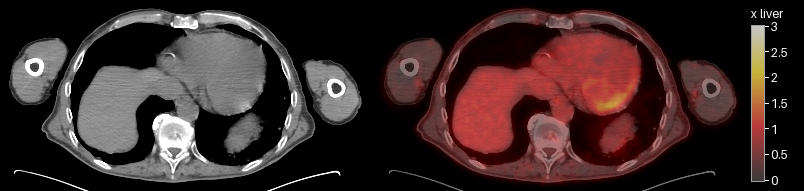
FDG PET/CT, axial view; CT on the left, PET fused with CT on the right.
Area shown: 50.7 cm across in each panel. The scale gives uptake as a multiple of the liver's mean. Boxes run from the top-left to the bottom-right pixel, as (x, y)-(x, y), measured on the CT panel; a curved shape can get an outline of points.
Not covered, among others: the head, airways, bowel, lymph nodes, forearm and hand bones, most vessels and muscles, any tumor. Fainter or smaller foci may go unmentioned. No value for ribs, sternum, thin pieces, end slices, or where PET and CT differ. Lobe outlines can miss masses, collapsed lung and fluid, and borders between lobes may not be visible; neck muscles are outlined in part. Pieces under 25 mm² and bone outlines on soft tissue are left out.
Level of the lung bases and upper abdomen.
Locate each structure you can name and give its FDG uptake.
Liver, (79, 68)-(158, 148), mean uptake on this slice 1.0 times the whole liver's mean. Left lower lobe (195, 104)-(285, 165): mean uptake 0.3 times the liver's. Right lower lobe, outline (88, 68) (101, 68) (81, 98) (77, 131) (81, 139) (92, 147) (112, 154) (126, 151) (136, 140) (135, 110) (138, 104) (147, 95) (172, 103) (171, 110) (158, 112) (152, 118) (150, 130) (154, 140) (149, 152) (143, 158) (123, 164) (107, 163) (89, 151) (78, 139) (71, 111) (71, 87) (79, 70), mean uptake 0.2 times the liver's. Right middle lobe, (80, 23)-(182, 72), mean uptake 0.1 times the liver's. Left upper lobe, outline (226, 24) (234, 25) (257, 36) (271, 48) (278, 59) (286, 84) (288, 102) (285, 111) (265, 103) (255, 105) (268, 79) (268, 64) (265, 55) (261, 46) (256, 42) (240, 34) (218, 28), mean uptake 0.2 times the liver's. Myocardium outline (247, 42) (257, 46) (263, 56) (264, 75) (261, 88) (257, 97) (247, 108) (231, 113) (220, 112) (209, 106) (206, 101) (204, 82) (222, 58): mean uptake 1.0 times the liver's. Right atrium, (165, 60)-(194, 86), mean uptake 0.9 times the liver's. Left ventricle, (214, 49)-(259, 104), mean uptake 1.0 times the liver's. Right ventricle (180, 33)-(246, 83): mean uptake 0.9 times the liver's. Aorta (176, 102)-(199, 121): mean uptake 0.8 times the liver's. The inferior vena cava is at (151, 78)-(180, 99), mean uptake 0.9 times the liver's. The left deep back muscles are at (177, 160)-(215, 175), mean uptake 0.4 times the liver's. Right deep back muscles (140, 160)-(170, 175): mean uptake 0.5 times the liver's. The left humerus is at (327, 78)-(344, 97), mean uptake 0.2 times the liver's. The right humerus is at (25, 58)-(43, 76), mean uptake 0.2 times the liver's. The sternum is at (173, 17)-(197, 28). Vertebrae (parts of two levels) at (159, 120)-(191, 156) and (162, 156)-(182, 173). The right ribs are at (74, 51)-(83, 70) and (66, 83)-(70, 96) and (67, 108)-(71, 121) and (69, 131)-(77, 145) and (94, 159)-(110, 168). The left ribs are at (253, 26)-(265, 39) and (281, 60)-(288, 77) and (291, 91)-(296, 106) and (285, 114)-(290, 128) and (277, 136)-(286, 150) and (191, 142)-(206, 162) and (242, 160)-(261, 170).